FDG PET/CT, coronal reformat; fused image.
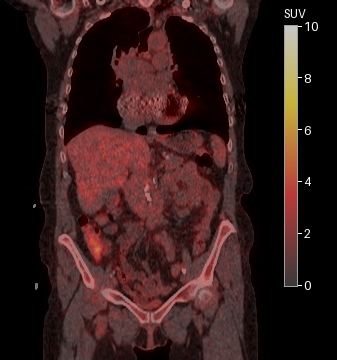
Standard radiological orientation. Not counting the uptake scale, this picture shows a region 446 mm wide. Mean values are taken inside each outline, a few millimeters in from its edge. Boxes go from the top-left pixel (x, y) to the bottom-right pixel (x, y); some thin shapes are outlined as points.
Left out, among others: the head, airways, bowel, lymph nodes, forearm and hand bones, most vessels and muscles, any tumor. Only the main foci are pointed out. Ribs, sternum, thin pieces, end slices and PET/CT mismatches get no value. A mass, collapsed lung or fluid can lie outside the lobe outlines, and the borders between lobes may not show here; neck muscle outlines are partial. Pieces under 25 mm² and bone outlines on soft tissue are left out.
The plane lies in the middle of the trunk.
The urinary bladder is at (137, 298) to (160, 308), peak SUV 2.7 in this picture. Gallbladder, (106, 189) to (119, 205), SUVmean 1.4. Liver (67, 126) to (150, 213): SUVmean 2.2. The left lower lobe is at (156, 75) to (227, 140), SUVmean 0.4. The right lower lobe is at (64, 86) to (119, 141) and (136, 126) to (145, 132), SUVmean 0.3. Right middle lobe, (71, 73) to (120, 93), SUVmean 0.4. Left upper lobe, (165, 17) to (218, 93), SUVmean 0.4. Right upper lobe (71, 7) to (148, 81): SUVmean 0.4. Pancreas (165, 154) to (183, 170) and (130, 171) to (145, 192): SUVmean 1.5. The spleen is at (210, 135) to (225, 168), SUVmean 1.8. Stomach, (156, 129) to (202, 153), SUVmean 1.2. Myocardium, (155, 114) to (178, 123) and (174, 96) to (185, 111), SUVmean 1.8. Left atrium, (125, 73) to (168, 113), SUVmean 1.5. Right atrium, (120, 96) to (143, 119), SUVmean 1.5. Left ventricle at (157, 105) to (166, 115). The aorta is at (149, 34) to (166, 48) and (144, 184) to (150, 201), SUVmean 1.6. Left iliac artery at (181, 264) to (185, 273). Right iliac artery at (110, 270) to (114, 276). Left external iliac or femoral vein: (179, 274) to (185, 280). The right external iliac or femoral vein is at (110, 276) to (116, 286). The inferior vena cava is at (122, 116) to (142, 128) and (125, 131) to (138, 141), SUVmean 1.4. Portal and splenic vein: (160, 161) to (164, 166). The pulmonary artery is at (117, 60) to (149, 74) and (153, 52) to (166, 68), SUVmean 1.4. The left gluteus medius is at (226, 234) to (239, 280), SUVmean 0.9. Right gluteus medius: (59, 259) to (65, 267). Left gluteus minimus, (216, 247) to (227, 286), SUVmean 1.0. The right gluteus minimus is at outline (63, 247) (68, 249) (75, 269) (77, 270) (77, 278) (73, 282) (71, 280) (70, 270) (67, 263) (67, 255), SUVmean 0.9. Left iliopsoas, outline (214, 238) (213, 246) (199, 273) (188, 278) (186, 268) (183, 265) (183, 249) (187, 251) (190, 260) (193, 261) (198, 255) (207, 250) and (200, 300) to (217, 318), SUVmean 1.0. Right iliopsoas, (83, 255) to (109, 286) and (80, 302) to (98, 318), SUVmean 1.0. The left ilium, acetabulum and pubic bone are at outline (222, 219) (227, 219) (234, 231) (230, 231) (225, 236) (218, 249) (215, 265) (211, 272) (211, 282) (200, 284) (190, 299) (175, 301) (159, 323) (151, 321) (151, 313) (153, 311) (163, 306) (168, 298) (185, 285) (187, 281) (200, 275) (216, 241), SUVmean 2.1. Right acetabulum and pubic bone outline (104, 287) (120, 292) (132, 304) (145, 311) (149, 320) (141, 323) (127, 306) (108, 301) (100, 291): SUVmean 1.9. Right ilium outline (63, 232) (70, 236) (84, 265) (88, 268) (93, 279) (93, 288) (85, 286) (78, 264) (74, 260) (70, 249) (63, 243) (59, 243) (59, 234): SUVmean 2.1. Left clavicle: (182, 0) to (188, 8). Right clavicle at (96, 0) to (103, 5). Left femur: (197, 287) to (210, 301). Left humerus, (215, 0) to (232, 8), SUVmean 0.8. Right humerus (50, 0) to (74, 16): SUVmean 1.0. Right scapula at (83, 0) to (86, 5). Vertebra at (139, 0) to (152, 6). The right ribs are at (100, 13) to (109, 18) and (85, 22) to (91, 29) and (76, 37) to (80, 44) and (71, 51) to (77, 57) and (68, 67) to (72, 76) and (66, 84) to (70, 93) and (62, 105) to (66, 113) and (59, 126) to (63, 136) and (60, 150) to (64, 160) and (63, 171) to (66, 177). Left ribs at (181, 17) to (192, 21) and (200, 26) to (206, 33) and (210, 36) to (215, 42) and (214, 47) to (218, 51) and (216, 58) to (221, 65) and (220, 75) to (224, 83) and (223, 94) to (227, 104) and (228, 116) to (232, 125) and (228, 139) to (230, 149) and (228, 161) to (232, 170).
There is also increased uptake at (90, 238) to (99, 252) (peak SUV 5.1 in this picture), outside the named organs.